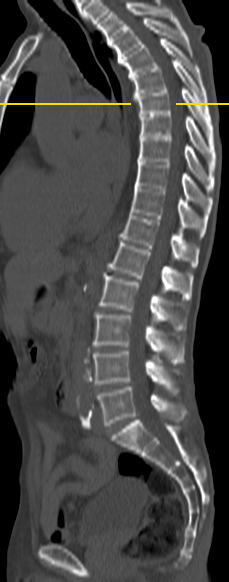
The yellow line on this side view shows where the following axial slice lies.
Level: T7.
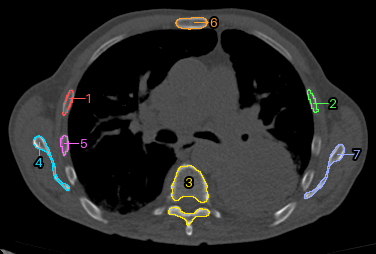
Axial CT, bone window.
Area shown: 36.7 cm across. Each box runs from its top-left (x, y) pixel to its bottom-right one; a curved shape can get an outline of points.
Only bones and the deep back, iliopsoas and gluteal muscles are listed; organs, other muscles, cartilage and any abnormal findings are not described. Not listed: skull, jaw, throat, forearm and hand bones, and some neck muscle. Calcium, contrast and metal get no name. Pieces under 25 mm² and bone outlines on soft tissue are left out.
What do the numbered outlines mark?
1: right 4th rib
2: left 4th rib
3: T7 vertebra
4: right scapula
5: right 5th rib
6: sternum
7: left scapula
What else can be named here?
Part of T6: (186, 225) to (192, 234)
Left 3rd rib: (254, 32) to (292, 60)
Left 5th rib: (311, 136) to (319, 154)
Left 6th rib: (302, 172) to (312, 189)
Left 7th rib: (271, 203) to (295, 225)
Right 3rd rib: (89, 36) to (121, 62)
Right 6th rib: (66, 166) to (76, 185)
Right 7th rib: (80, 198) to (107, 222)
Left deep back muscles: (196, 220) to (230, 237)
Right deep back muscles: (145, 218) to (182, 237)